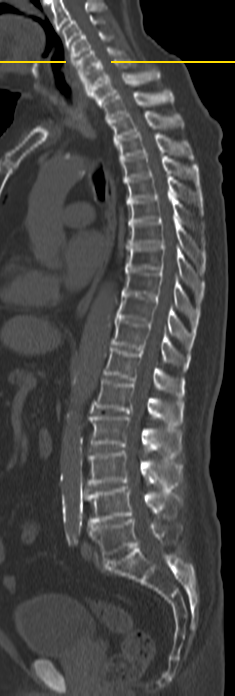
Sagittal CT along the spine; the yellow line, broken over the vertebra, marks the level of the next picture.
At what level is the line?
Level: C5.
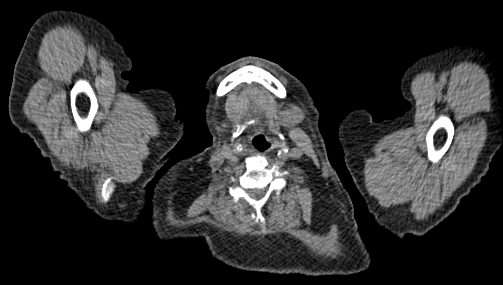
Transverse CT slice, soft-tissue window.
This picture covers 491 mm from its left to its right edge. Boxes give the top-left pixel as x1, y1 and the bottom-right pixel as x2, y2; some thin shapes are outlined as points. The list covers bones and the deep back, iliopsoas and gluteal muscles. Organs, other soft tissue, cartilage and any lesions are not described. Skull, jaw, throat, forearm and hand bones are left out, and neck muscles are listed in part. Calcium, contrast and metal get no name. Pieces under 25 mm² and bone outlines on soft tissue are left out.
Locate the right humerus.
At x1=71 y1=80 x2=96 y2=131.
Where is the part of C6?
Outline 275,179 281,179 278,189 274,188 268,193 259,209 259,214 264,220 259,218 257,220 257,210 244,195 235,198 229,192 229,187 241,189 249,198 259,201 265,197 271,182.
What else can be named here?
Right paraspinal muscles (part): x1=219 y1=205 x2=247 y2=226
Left humerus: x1=426 y1=117 x2=453 y2=162
Right clavicle: x1=102 y1=179 x2=113 y2=200
Left paraspinal muscles (part): x1=268 y1=201 x2=290 y2=226
C5: x1=240 y1=162 x2=286 y2=186 and x1=279 y1=180 x2=284 y2=188